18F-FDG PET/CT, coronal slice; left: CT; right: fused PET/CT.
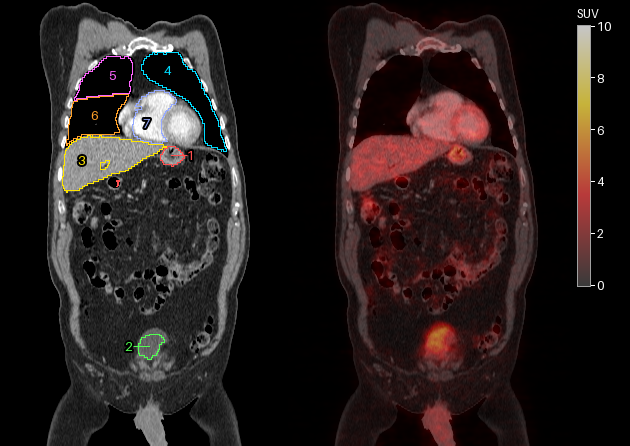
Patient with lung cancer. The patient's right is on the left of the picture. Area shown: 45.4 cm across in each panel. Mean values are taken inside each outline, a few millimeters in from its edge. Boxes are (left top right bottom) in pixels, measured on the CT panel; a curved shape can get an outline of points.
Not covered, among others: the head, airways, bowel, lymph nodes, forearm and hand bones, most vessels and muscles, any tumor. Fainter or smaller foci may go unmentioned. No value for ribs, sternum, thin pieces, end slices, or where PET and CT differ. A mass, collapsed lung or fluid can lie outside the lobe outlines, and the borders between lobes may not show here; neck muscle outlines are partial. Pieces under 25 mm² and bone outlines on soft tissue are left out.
The plane lies in the front part of the trunk.
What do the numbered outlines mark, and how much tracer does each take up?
1: stomach, SUVmean 3.4
2: urinary bladder, peak SUV 5.8 in this picture
3: liver, SUVmean 2.7
4: left upper lobe, SUVmean 0.4
5: right upper lobe, SUVmean 0.3
6: right middle lobe, SUVmean 0.4
7: right ventricle, SUVmean 2.1
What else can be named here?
Left lower lobe: (222 150 226 155)
Myocardium: (162 103 201 145); SUVmean 2.7
Right atrium: (116 103 132 134) and (134 107 140 108); SUVmean 1.4
Left ventricle: (172 109 195 141); SUVmean 2.8
Portal and splenic vein: (101 161 108 166)
Sternum: (127 37 156 53)
Right ribs: (88 60 95 68) and (75 81 79 89) and (68 97 71 108) and (65 116 67 126) and (61 137 65 147) and (58 167 61 181) and (58 201 63 211)
Left ribs: (184 58 191 68) and (201 81 206 91) and (211 99 216 110) and (219 118 223 128) and (224 137 229 149) and (232 171 236 185)
On PET there is increased uptake at (140 326 159 351), in or next to the urinary bladder (peak SUV 5.9 in this picture).